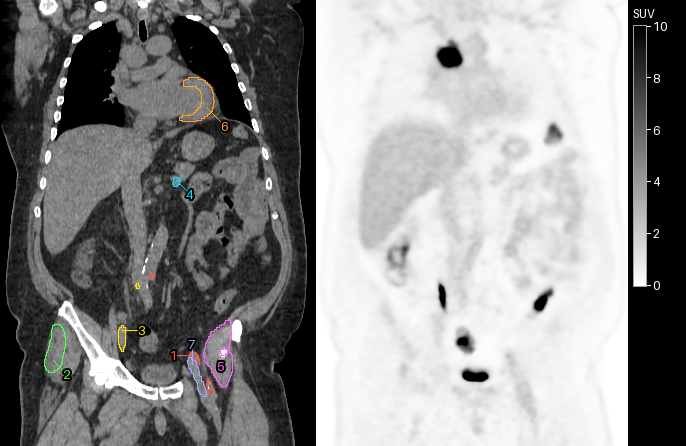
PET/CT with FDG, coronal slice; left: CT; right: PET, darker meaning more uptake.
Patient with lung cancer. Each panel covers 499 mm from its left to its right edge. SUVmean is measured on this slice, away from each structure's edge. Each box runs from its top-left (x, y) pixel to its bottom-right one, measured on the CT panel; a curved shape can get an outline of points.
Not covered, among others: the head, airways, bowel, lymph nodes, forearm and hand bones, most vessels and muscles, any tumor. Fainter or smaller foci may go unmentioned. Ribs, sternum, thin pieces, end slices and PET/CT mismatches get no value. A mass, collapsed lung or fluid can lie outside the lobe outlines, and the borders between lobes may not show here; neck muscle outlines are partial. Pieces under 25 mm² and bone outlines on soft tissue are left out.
The plane lies in the middle of the trunk.
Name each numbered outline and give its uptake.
1: left iliac or femoral artery
2: right gluteus medius, mean SUV 0.5
3: right iliac or femoral vein, mean SUV 1.4, below the liver
4: portal or splenic vein
5: left iliopsoas muscle, mean SUV 0.6
6: heart muscle, mean SUV 1.2, below the liver
7: left external iliac or femoral vein, mean SUV 1.5, below the liver
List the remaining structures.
Bladder: (141, 366) to (175, 386); peak above the display maximum of SUV 10
Liver: (43, 124) to (153, 254) and (166, 131) to (177, 137); mean SUV 2.3
Lower lobe of the left lung: (242, 121) to (251, 125)
Lower lobe of the right lung: (57, 110) to (123, 135); mean SUV 0.8, well below the liver
Middle lobe of the right lung: (62, 87) to (123, 113); mean SUV 0.6, well below the liver
Upper lobe of the left lung: (172, 17) to (249, 120); mean SUV 0.5, well below the liver
Upper lobe of the right lung: (65, 23) to (119, 95); mean SUV 0.6, well below the liver
Pancreas: (173, 163) to (194, 181); mean SUV 1.4, below the liver
Stomach with its contents: (181, 131) to (213, 160); mean SUV 1.6, below the liver
Left atrium: (130, 79) to (182, 118); mean SUV 1.8, below the liver
Right atrium: (138, 114) to (149, 121)
Left ventricle: (178, 87) to (200, 116); mean SUV 1.8, below the liver
Aorta: (143, 226) to (167, 274) and (146, 37) to (170, 53); mean SUV 1.9, below the liver
Right iliac artery: (140, 273) to (151, 307) and (117, 313) to (125, 321); mean SUV 1.7, below the liver
IVC: (122, 163) to (145, 279) and (129, 117) to (154, 144); mean SUV 1.7, below the liver
Pulmonary artery: (131, 58) to (170, 79); mean SUV 1.9, below the liver
Right gluteus minimus: (64, 322) to (79, 366); mean SUV 0.6
Right iliopsoas muscle: (77, 311) to (115, 358) and (81, 390) to (96, 414); mean SUV 0.6
Left pubis: (160, 381) to (181, 400); mean SUV 1.5
Left iliac bone: (231, 320) to (241, 340); mean SUV 1.0
Left pelvic bone: (221, 350) to (224, 356)
Right pelvic bone: outline (65, 301) (70, 304) (87, 335) (95, 341) (108, 359) (118, 360) (131, 377) (141, 385) (156, 388) (155, 400) (132, 393) (118, 384) (111, 387) (105, 386) (106, 380) (104, 376) (100, 372) (91, 372) (90, 360) (76, 332) (68, 320) (58, 314); mean SUV 1.1
Right clavicle: (95, 2) to (104, 11); mean SUV 0.7
Right femur: (93, 373) to (105, 386)
Right humerus: (40, 0) to (56, 15); mean SUV 1.1
Vertebra: (138, 2) to (146, 6)
Right ribs: (89, 21) to (100, 29) and (72, 35) to (81, 43) and (64, 58) to (70, 67) and (60, 79) to (65, 88) and (57, 96) to (62, 106) and (54, 112) to (60, 121) and (51, 129) to (55, 139) and (45, 152) to (49, 163) and (40, 178) to (44, 188) and (34, 206) to (39, 216)
Left ribs: (186, 16) to (199, 20) and (210, 26) to (217, 34) and (223, 44) to (231, 53) and (232, 65) to (237, 72) and (238, 82) to (244, 92) and (244, 100) to (250, 109) and (252, 119) to (257, 132) and (262, 149) to (267, 158) and (266, 178) to (270, 190) and (273, 213) to (276, 216)
There is a focus of increased uptake in the chest, near the midline, next to the pulmonary artery and the upper lobe of the right lung (peak above the display maximum of SUV 10), at (119, 40) to (147, 69). A focus of increased uptake lies in the lower chest or upper abdomen, left of the midline, at (232, 122) to (245, 141); SUV up to 7.6 here.
There is also increased uptake at (217, 289) to (236, 312), (140, 332) to (156, 352), (122, 283) to (129, 309), (71, 250) to (81, 265) and (83, 264) to (86, 267) (brightest of these: peak above the display maximum of SUV 10), outside the named organs. Uptake is also increased at (81, 243) to (92, 261) (SUV up to 7.7 here).